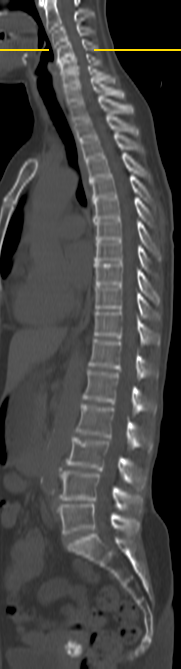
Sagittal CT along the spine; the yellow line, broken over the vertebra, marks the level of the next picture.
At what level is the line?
The line runs through the body of C4.
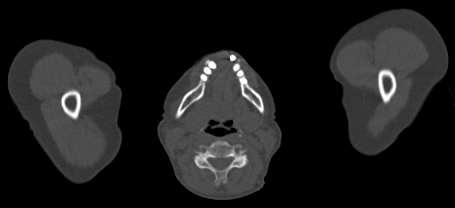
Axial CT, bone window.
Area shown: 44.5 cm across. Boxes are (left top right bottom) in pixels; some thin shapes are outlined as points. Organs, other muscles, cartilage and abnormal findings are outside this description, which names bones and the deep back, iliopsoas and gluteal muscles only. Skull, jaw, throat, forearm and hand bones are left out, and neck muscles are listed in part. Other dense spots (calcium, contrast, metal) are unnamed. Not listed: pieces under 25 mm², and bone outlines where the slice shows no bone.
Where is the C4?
At (194 141 247 185).
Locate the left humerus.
At (378 68 396 104).
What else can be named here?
Right humerus: (61 89 81 120)